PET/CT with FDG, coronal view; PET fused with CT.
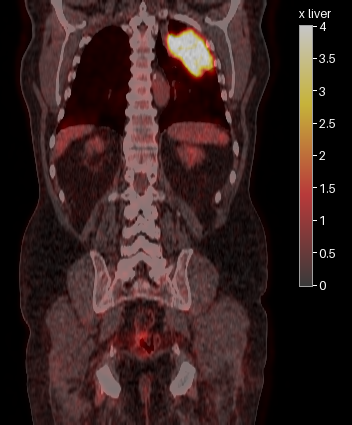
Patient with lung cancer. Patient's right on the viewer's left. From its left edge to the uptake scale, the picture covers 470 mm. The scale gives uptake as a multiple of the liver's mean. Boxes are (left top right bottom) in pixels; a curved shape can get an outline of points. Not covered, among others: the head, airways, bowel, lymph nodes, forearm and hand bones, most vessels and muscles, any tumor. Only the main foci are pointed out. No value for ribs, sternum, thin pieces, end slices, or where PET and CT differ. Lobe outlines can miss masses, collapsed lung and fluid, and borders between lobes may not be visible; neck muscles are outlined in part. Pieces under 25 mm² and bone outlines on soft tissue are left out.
The plane lies in the back part of the trunk.
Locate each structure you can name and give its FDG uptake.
Anatomy and uptake:
- Left kidney: (177 144 205 165); mean uptake 0.9 times the liver's
- Right kidney: (83 137 104 155)
- Liver: (52 125 93 158); mean uptake on this slice 0.9 times the whole liver's mean
- Left lower lobe: outline 159,34 166,58 171,59 172,62 169,69 170,72 173,69 177,69 178,66 191,81 202,81 203,78 213,78 215,75 227,127 221,121 208,121 207,118 176,118 175,121 170,121 161,130 160,119 169,108 171,94 173,103 176,100 178,103 182,99 181,91 178,90 178,87 183,86 181,81 184,78 179,77 177,83 176,77 167,77 164,66 161,65 157,55; mean uptake 0.3 times the liver's
- Right lower lobe: (58 56 129 133); mean uptake 0.3 times the liver's
- Left upper lobe: (169 22 172 30)
- Right upper lobe: (80 28 129 65); mean uptake 0.3 times the liver's
- Spleen: (167 122 228 143); mean uptake 0.8 times the liver's
- Aorta: (151 72 169 108); mean uptake 0.7 times the liver's
- Left deep back muscles: (159 212 188 249) and (148 0 168 15); mean uptake 0.3 times the liver's
- Right deep back muscles: (95 209 126 261) and (118 0 138 18); mean uptake 0.2 times the liver's
- Left gluteus maximus: (197 300 245 374) and (216 397 226 421); mean uptake 0.3 times the liver's
- Right gluteus maximus: (45 297 91 424); mean uptake 0.3 times the liver's
- Left gluteus medius: (189 256 218 308); mean uptake 0.3 times the liver's
- Right gluteus medius: (67 256 93 315); mean uptake 0.3 times the liver's
- Left psoas: (163 181 167 190)
- Left ilium: (173 250 192 308); mean uptake 0.4 times the liver's
- Left ischium: (170 362 194 396); mean uptake 0.2 times the liver's
- Left hip bone: (173 344 179 355)
- Right ilium: (90 250 111 311); mean uptake 0.4 times the liver's
- Right ischium: (97 362 120 396); mean uptake 0.2 times the liver's
- Right hip bone: (110 347 114 355)
- Sacrum: (108 266 174 305); mean uptake 0.5 times the liver's
- Left scapula: outline 231,0 240,0 226,28 234,69 232,96 230,96 230,91 233,69 225,31 218,27 217,24 209,24 207,21 207,19 210,19 211,22 221,22 229,11; mean uptake 0.2 times the liver's
- Right scapula: outline 52,0 60,0 64,18 69,25 81,25 82,22 85,22 84,27 81,27 80,30 69,31 63,47 63,55 58,72 59,102 56,102 56,78 66,31 57,18; mean uptake 0.3 times the liver's
- Vertebrae (parts of 16 levels): (140 3 145 11) and (159 9 165 18) and (130 12 154 24) and (132 22 152 43) and (133 44 153 58) and (133 56 152 68) and (132 69 150 83) and (129 84 150 96) and (129 97 153 111) and (127 112 156 127) and (124 128 156 146) and (124 150 157 168) and (125 169 140 183) and (142 169 156 183) and (121 187 164 218) and (108 194 117 199) and (124 206 128 218) and (127 206 156 236) and (122 228 126 236) and (155 228 159 236) and (124 237 157 255) and (121 247 123 255) and (121 247 162 268); mean uptake 0.5 times the liver's
- Right ribs: (123 25 129 33) and (80 37 88 46) and (73 56 79 65) and (68 72 74 80) and (64 87 69 99) and (58 109 63 121) and (50 134 53 146) and (50 166 54 177) and (59 191 63 199)
- Left ribs: outline 179,12 180,16 188,16 189,19 192,19 193,22 196,22 196,24 199,25 200,30 197,30 197,28 193,27 192,24 186,24 185,21 180,21 179,18 174,18 174,16 179,15 and (153 25 157 33) and (206 41 213 49) and (214 59 220 68) and (218 75 224 83) and (222 91 226 99) and (226 112 230 124) and (234 141 237 155) and (230 172 234 183) and (216 191 220 202)
Increased uptake in the chest, left of the midline, next to the left lower lobe covers (166 28 214 77) (peak over 4 x liver, where the scale ends).